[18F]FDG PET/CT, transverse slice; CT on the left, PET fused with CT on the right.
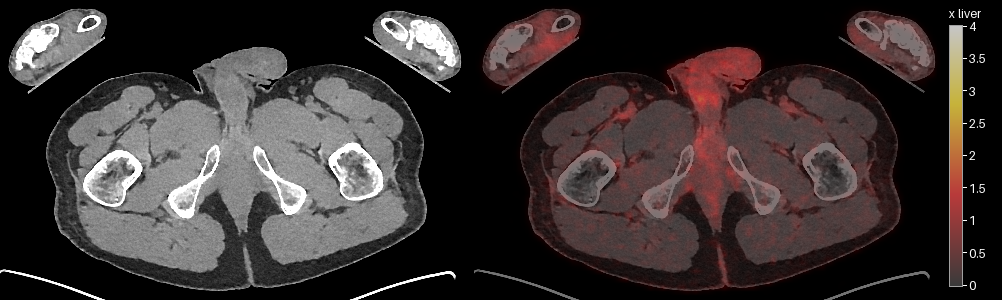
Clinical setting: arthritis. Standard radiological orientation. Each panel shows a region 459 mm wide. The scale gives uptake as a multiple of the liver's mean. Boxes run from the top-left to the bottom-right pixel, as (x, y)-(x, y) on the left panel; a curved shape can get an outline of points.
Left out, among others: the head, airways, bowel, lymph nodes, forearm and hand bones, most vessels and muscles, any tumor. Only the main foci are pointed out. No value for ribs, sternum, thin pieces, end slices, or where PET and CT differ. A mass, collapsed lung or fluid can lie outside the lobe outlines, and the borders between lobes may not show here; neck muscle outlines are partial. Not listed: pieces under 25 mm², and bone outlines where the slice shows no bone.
The slice passes through the pelvis.
The left gluteus maximus is at (266, 195)-(400, 261), mean uptake 0.2 times the liver's. Right gluteus maximus, (83, 206)-(222, 268), mean uptake 0.2 times the liver's. Left iliopsoas, (321, 118)-(349, 144), mean uptake 0.2 times the liver's. Right iliopsoas, (123, 123)-(148, 151), mean uptake 0.2 times the liver's. Left inferior pubic (ischiopubic) ramus and ischium outline (254, 147) (264, 151) (273, 172) (280, 179) (306, 191) (298, 212) (287, 215) (282, 210) (276, 190) (254, 163): mean uptake 0.3 times the liver's. The right inferior pubic (ischiopubic) ramus and ischium are at outline (214, 145) (218, 147) (215, 169) (198, 190) (192, 215) (181, 218) (171, 209) (168, 194) (189, 184) (201, 173) (207, 151), mean uptake 0.3 times the liver's. Left femur, (328, 142)-(382, 199), mean uptake 0.1 times the liver's. The right femur is at (82, 150)-(143, 206), mean uptake 0.1 times the liver's.